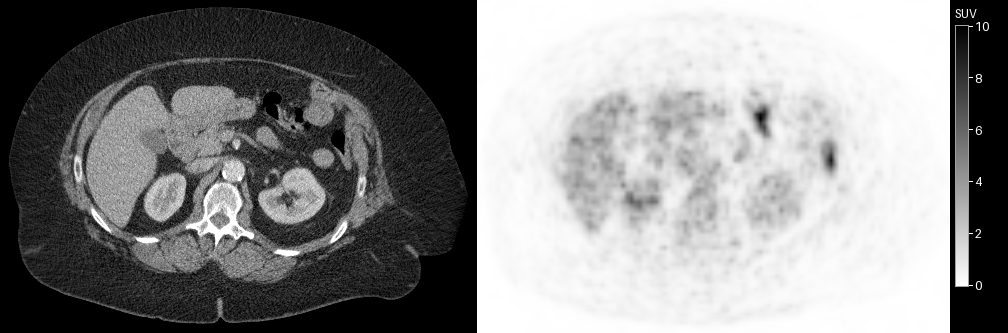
PET/CT with FDG, axial view; left: CT; right: PET, darker meaning more uptake.
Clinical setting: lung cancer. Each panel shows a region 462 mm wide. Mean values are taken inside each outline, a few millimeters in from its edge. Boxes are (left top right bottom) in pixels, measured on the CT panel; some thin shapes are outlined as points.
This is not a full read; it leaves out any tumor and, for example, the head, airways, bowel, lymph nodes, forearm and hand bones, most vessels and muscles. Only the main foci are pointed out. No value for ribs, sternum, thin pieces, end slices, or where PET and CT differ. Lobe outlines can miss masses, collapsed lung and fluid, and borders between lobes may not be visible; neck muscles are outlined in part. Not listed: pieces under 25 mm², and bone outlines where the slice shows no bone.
The slice passes through the abdomen.
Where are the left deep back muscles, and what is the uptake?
At (221 239 283 278); SUVmean 0.9.
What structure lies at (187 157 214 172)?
Inferior vena cava, SUVmean 2.9, similar to the liver.
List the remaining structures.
Pancreas: (193 125 221 155); SUVmean 2.3, below the liver
Liver: (85 85 169 226) and (172 85 234 115); SUVmean 2.8
Left kidney: (258 168 325 223); SUVmean 2.4, similar to the liver
Stomach: (182 97 255 130); SUVmean 2.9, similar to the liver
Left ribs: (358 177 365 193) and (332 221 346 241) and (276 250 300 255)
Left psoas: (242 213 246 220)
Right ribs: (75 156 81 178) and (92 207 109 230) and (135 238 157 241)
Right kidney: (144 173 186 221); SUVmean 3.6, above the liver
Right deep back muscles: (139 236 211 269); SUVmean 1.0
Aorta: (222 159 244 181); SUVmean 2.8, similar to the liver
Gallbladder: (139 130 166 152); SUVmean 1.8, below the liver
Vertebra: (185 184 252 244); SUVmean 2.7
Right psoas: (195 205 198 215)
On PET there is increased uptake at (150 194 165 208) and (170 197 179 203), in or next to the right kidney (brightest of these: peak SUV 6.2 in this picture).
There is also increased uptake at (277 106 290 134) and (348 145 357 169) (brightest of these: peak above SUV 10, the top of the scale), outside the named organs.